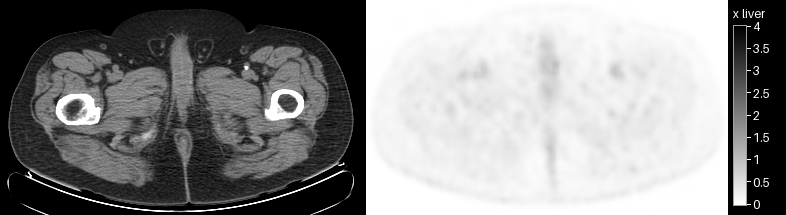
PET/CT with FDG, transverse slice; left: CT; right: PET, darker meaning more uptake.
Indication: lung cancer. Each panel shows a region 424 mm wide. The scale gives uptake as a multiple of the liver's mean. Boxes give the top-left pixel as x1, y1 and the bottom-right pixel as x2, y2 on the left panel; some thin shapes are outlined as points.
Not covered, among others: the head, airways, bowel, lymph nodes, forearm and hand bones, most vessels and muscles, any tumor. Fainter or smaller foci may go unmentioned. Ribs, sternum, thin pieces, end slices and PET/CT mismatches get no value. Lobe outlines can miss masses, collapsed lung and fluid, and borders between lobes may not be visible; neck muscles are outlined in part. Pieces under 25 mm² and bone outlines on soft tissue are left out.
Upper thighs.
Left gluteus maximus x1=226 y1=130 x2=310 y2=177: mean uptake 0.2 times the liver's. The right gluteus maximus is at x1=56 y1=135 x2=150 y2=182, mean uptake 0.2 times the liver's. The right iliopsoas is at x1=92 y1=90 x2=98 y2=98. The left femur is at x1=265 y1=89 x2=303 y2=120, mean uptake 0.3 times the liver's. Right femur x1=55 y1=93 x2=99 y2=125: mean uptake 0.3 times the liver's.